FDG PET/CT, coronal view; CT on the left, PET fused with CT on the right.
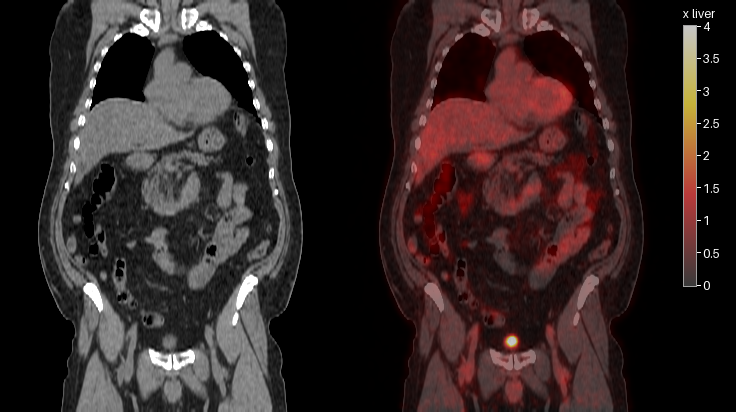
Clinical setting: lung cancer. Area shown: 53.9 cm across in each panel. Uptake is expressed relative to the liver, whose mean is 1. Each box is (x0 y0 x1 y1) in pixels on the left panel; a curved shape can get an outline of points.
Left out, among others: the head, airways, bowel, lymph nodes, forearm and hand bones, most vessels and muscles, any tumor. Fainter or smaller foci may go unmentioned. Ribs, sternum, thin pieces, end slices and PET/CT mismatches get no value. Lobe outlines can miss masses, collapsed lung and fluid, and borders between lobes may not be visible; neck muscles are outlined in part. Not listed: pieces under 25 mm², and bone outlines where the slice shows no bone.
The plane lies in the middle of the trunk.
Structures:
Urinary bladder: (163 337 175 349); peak above 4 times the liver's mean, the top of the scale
Liver: (74 97 190 186); mean uptake on this slice 0.9 times the whole liver's mean
Left lower lobe: (253 109 255 114)
Right lower lobe: (92 97 99 105)
Right middle lobe: (93 78 144 99); mean uptake 0.3 times the liver's
Left upper lobe: (184 31 253 111); mean uptake 0.3 times the liver's
Right upper lobe: (98 34 152 77); mean uptake 0.3 times the liver's
Pancreas: outline 185,150 186,153 203,153 204,156 209,156 209,164 198,164 197,161 192,161 191,158 186,158 185,155 181,155 176,161 166,161 164,168 171,184 170,196 167,196 167,190 162,186 164,202 148,202 145,199 145,181 147,178 152,177 151,172 154,165 157,162 161,162 163,156 167,156 168,153 184,153; mean uptake 0.5 times the liver's
Stomach: (198 128 224 152) and (140 156 147 161); mean uptake 0.7 times the liver's
Myocardium: outline 193,78 214,78 215,81 220,81 228,91 231,100 230,105 220,115 220,118 210,121 209,124 195,124 194,121 190,121 182,105 182,100 191,106 200,119 207,119 208,115 213,115 217,109 222,108 224,102 222,91 218,90 218,87 214,86 213,83 198,83 197,86 193,86 192,90 190,90 187,84; mean uptake 0.9 times the liver's
Right atrium: (145 78 180 121); mean uptake 0.8 times the liver's
Left ventricle: (181 84 223 118); mean uptake 1.0 times the liver's
Right ventricle: (176 106 186 124)
Aorta: (154 47 179 93); mean uptake 0.8 times the liver's
Left external iliac or femoral artery: (205 325 213 336)
Right external iliac or femoral artery: (127 325 136 339)
Right femoral artery: (118 365 122 377)
Left external iliac or femoral vein: (204 331 217 367)
Right external iliac or femoral vein: (125 334 136 370)
Portal and splenic vein: (165 162 177 171) and (185 165 193 168)
Pulmonary artery: (175 62 190 80); mean uptake 0.7 times the liver's
Left gluteus medius: (251 309 256 324)
Left gluteus minimus: (243 297 253 320)
Right gluteus minimus: (90 303 95 317)
Left iliopsoas: (216 287 242 361); mean uptake 0.3 times the liver's
Right iliopsoas: (101 303 125 361); mean uptake 0.4 times the liver's
Left ilium: (237 278 256 308) and (233 315 237 324); mean uptake 0.4 times the liver's
Left pubic bone: (173 353 193 370); mean uptake 0.5 times the liver's
Right ilium: (84 284 102 311); mean uptake 0.5 times the liver's
Right pubic bone: (150 350 170 370); mean uptake 0.6 times the liver's
Left clavicle: (181 9 197 27); mean uptake 0.5 times the liver's
Right clavicle: (140 9 159 30); mean uptake 0.3 times the liver's
Right ribs: (132 25 146 36) and (115 34 120 40) and (102 47 107 55) and (95 62 99 71) and (90 81 95 86) and (86 100 91 108) and (79 115 84 124) and (74 137 78 149) and (70 162 74 171) and (65 184 67 189)
Left ribs: (197 22 210 30) and (221 34 227 40) and (234 47 240 55) and (244 62 249 71) and (249 81 253 90) and (253 100 258 108) and (262 119 267 127) and (267 140 272 149) and (269 169 273 177)